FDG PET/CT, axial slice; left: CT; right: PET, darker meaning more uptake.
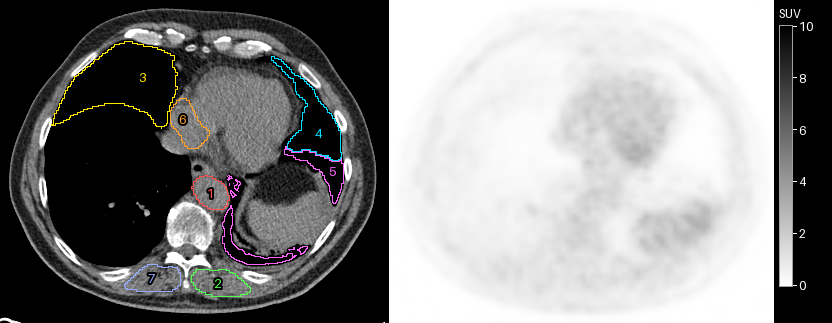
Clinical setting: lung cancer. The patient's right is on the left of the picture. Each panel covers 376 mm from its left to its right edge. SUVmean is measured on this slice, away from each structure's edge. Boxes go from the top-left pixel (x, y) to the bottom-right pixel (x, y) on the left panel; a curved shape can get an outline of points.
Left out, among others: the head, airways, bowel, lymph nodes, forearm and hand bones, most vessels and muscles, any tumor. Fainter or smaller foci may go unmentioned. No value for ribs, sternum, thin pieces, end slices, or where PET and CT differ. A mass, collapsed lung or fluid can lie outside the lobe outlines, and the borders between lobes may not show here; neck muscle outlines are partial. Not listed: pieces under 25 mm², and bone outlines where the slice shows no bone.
Level of the lung bases and upper abdomen.
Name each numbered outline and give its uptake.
1: aorta, mean SUV 1.5
2: left paraspinal muscles, mean SUV 1.1
3: middle lobe of the right lung, mean SUV 0.3
4: upper lobe of the left lung, mean SUV 0.1
5: lower lobe of the left lung
6: right atrium, mean SUV 1.4
7: right paraspinal muscles, mean SUV 1.1
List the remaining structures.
Lower lobe of the right lung: (45, 104) to (189, 265); mean SUV 0.5
Spleen: (247, 192) to (323, 249); mean SUV 2.1
Heart muscle: (222, 79) to (292, 166); mean SUV 2.1
Left ventricle: (241, 89) to (283, 146); mean SUV 1.9
Right ventricle: (190, 70) to (267, 131); mean SUV 1.7
IVC: (161, 129) to (189, 154); mean SUV 1.0
Vertebra: (167, 203) to (212, 249) and outline (167, 253) (178, 255) (187, 261) (196, 257) (204, 258) (209, 265) (193, 265) (187, 270) (185, 277) (184, 269) (178, 263) (167, 262); mean SUV 1.5
Right ribs: (71, 52) to (97, 75) and (39, 116) to (50, 145) and (39, 176) to (46, 205) and (54, 236) to (78, 263) and (101, 269) to (127, 280)
Left ribs: (299, 64) to (318, 86) and (335, 110) to (346, 129) and (344, 158) to (351, 179) and (313, 221) to (334, 251) and (242, 272) to (270, 282)